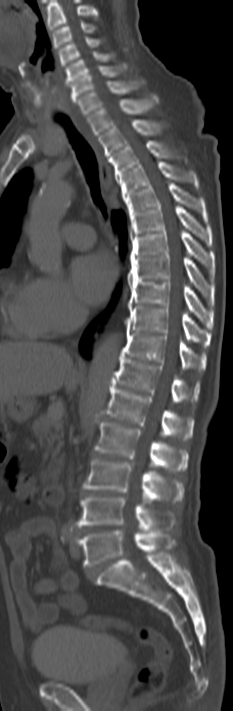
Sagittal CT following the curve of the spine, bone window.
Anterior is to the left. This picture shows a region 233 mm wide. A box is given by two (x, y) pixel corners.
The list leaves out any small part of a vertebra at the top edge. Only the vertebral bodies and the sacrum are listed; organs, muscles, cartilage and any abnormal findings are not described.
C2 at (48, 3)-(65, 29) (with the dens). The C3 vertebra is at (54, 28)-(71, 43). The C4 vertebra is at (60, 45)-(77, 62). C5 at (66, 63)-(86, 78). The C6 vertebra is at (70, 76)-(91, 94). C7 at (79, 94)-(99, 111). T1: (90, 111)-(110, 131). T2 at (100, 130)-(124, 151). T3: (111, 149)-(135, 171). T4: (118, 169)-(146, 191). T5: (125, 189)-(157, 212). The T6 vertebra is at (131, 210)-(163, 232). T7 at (133, 234)-(168, 254). T8 at (131, 258)-(169, 279). T9 at (131, 282)-(169, 305). The T10 vertebra is at (128, 308)-(168, 332). T11 at (126, 336)-(166, 360). T12 at (116, 360)-(160, 391). The L1 vertebra is at (108, 390)-(147, 421). L2: (97, 423)-(138, 455). L3 at (87, 461)-(130, 490). The L4 vertebra is at (83, 498)-(124, 524). L5: (83, 531)-(121, 563). The sacrum and coccyx are at (97, 555)-(208, 698).